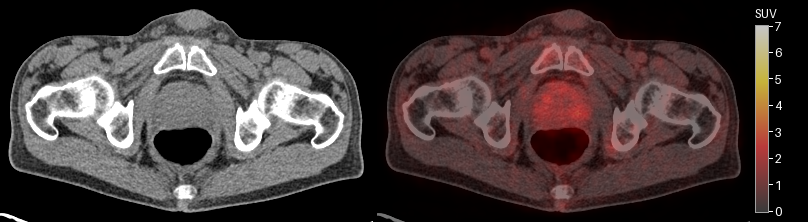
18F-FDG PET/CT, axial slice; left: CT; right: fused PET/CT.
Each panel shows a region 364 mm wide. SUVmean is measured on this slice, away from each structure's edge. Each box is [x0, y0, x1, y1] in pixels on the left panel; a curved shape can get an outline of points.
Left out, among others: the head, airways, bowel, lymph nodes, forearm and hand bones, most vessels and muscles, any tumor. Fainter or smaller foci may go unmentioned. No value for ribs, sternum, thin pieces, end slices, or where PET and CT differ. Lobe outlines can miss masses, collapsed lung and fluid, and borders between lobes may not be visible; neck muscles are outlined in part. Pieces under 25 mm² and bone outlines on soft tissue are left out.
Pelvic level.
On this slice:
- Left femoral artery: [262, 53, 268, 61]
- Right femoral artery: [105, 48, 113, 55]
- Left gluteus maximus: [205, 145, 338, 196]; SUVmean 0.5
- Right gluteus maximus: [29, 139, 164, 196]; SUVmean 0.5
- Left iliopsoas: [271, 57, 310, 85]; SUVmean 0.8
- Right iliopsoas: [68, 53, 101, 72]; SUVmean 0.7
- Left acetabulum and ischium: [234, 103, 270, 152]; SUVmean 0.6
- Left pubic bone: [188, 45, 216, 76]; SUVmean 1.2
- Right ischium: [99, 100, 133, 147]; SUVmean 0.6
- Right pubic bone: [154, 42, 184, 73]; SUVmean 1.4
- Coccyx or lowest sacrum: [177, 185, 190, 198]
- Left femur: [255, 79, 343, 148]; SUVmean 0.4
- Right femur: [25, 75, 114, 139]; SUVmean 0.4